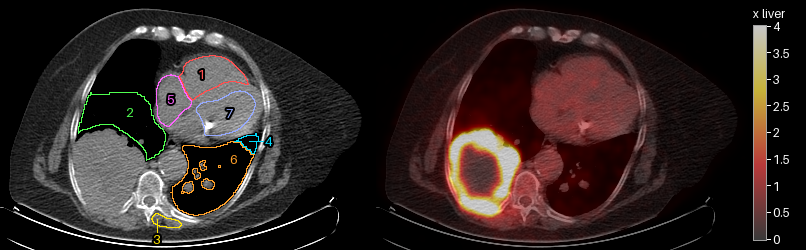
[18F]FDG PET/CT, transverse slice; left: CT; right: fused PET/CT.
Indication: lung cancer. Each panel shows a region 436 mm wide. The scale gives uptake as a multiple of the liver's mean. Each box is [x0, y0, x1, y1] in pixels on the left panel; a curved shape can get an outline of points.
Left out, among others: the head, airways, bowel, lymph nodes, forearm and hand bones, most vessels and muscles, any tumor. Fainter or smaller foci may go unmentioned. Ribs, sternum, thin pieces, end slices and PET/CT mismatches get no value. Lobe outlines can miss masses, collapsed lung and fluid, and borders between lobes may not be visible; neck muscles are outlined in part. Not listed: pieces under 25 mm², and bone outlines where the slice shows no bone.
Chest.
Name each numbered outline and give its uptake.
1: right ventricle, about 0.7 x liver
2: lower lobe of the right lung, about 0.5 x liver
3: left paraspinal muscles
4: upper lobe of the left lung
5: right atrium, about 0.8 x liver
6: lower lobe of the left lung, about 0.4 x liver
7: left ventricle, about 0.7 x liver
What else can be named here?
Middle lobe of the right lung: [91, 40, 156, 103]; about 0.3 x liver
Heart muscle: outline 229,82 253,88 260,97 262,108 257,121 246,134 225,142 209,143 205,136 221,136 240,129 249,120 256,106 253,96 240,89 194,105 195,99 200,95; about 0.6 x liver
Left atrium: [174, 112, 203, 138]; about 0.8 x liver
Aorta: [159, 149, 187, 180]; about 0.8 x liver
IVC: [155, 111, 164, 126]
Right paraspinal muscles: [113, 211, 144, 226]; about 0.9 x liver
Sternum: [175, 32, 195, 42]
Vertebrae (parts of two levels): [135, 172, 171, 216] and [145, 210, 152, 219]; about 1.0 x liver
Right ribs: [82, 75, 94, 99] and [71, 115, 77, 139] and [69, 164, 84, 205] and [120, 195, 134, 214]
Left ribs: [262, 87, 269, 111] and [259, 126, 269, 150] and [229, 167, 252, 205] and outline 164,196 166,201 173,208 182,214 195,218 197,221 193,222 171,214 168,207 163,202
An area of increased uptake lies in the chest, right of the midline, next to the lower lobe of the right lung, covering [71, 125, 145, 218]; peak above the display maximum of 4 x liver.